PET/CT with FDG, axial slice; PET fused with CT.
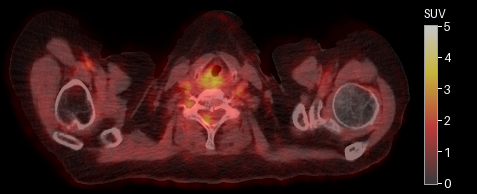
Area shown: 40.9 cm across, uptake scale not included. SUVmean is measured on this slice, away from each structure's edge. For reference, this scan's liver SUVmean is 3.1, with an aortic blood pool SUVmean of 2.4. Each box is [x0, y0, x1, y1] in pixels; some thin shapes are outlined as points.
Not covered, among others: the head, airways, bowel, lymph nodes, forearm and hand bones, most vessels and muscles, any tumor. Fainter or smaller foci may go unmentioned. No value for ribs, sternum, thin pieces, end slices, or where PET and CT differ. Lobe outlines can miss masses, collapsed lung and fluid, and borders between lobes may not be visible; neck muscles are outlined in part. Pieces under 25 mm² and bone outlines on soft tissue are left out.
The slice passes through the middle of the neck.
| Structure | Location | Uptake |
|---|---|---|
| left paraspinal muscles (part) | [219, 127, 245, 149] | mean SUV 0.8 |
| right paraspinal muscles (part) | [177, 127, 201, 147] | mean SUV 1.1 |
| left clavicle | [293, 105, 310, 130] | mean SUV 0.7 |
| right clavicle | [100, 129, 121, 146] | - |
| left humerus | [332, 83, 378, 129] | mean SUV 0.2 |
| right humerus | [55, 79, 94, 130] | mean SUV 0.5 |
| left scapula | [308, 103, 343, 131] and [345, 142, 366, 159] | mean SUV 0.5 |
| right scapula | [54, 129, 81, 149] | - |
| cervical vertebrae (parts of two levels) | [205, 90, 217, 93] and outline 218,91 229,100 229,107 240,104 234,107 238,114 225,119 216,128 212,137 213,148 209,148 206,146 207,129 196,119 186,117 182,105 191,109 195,105 191,96 | mean SUV 1.4 |